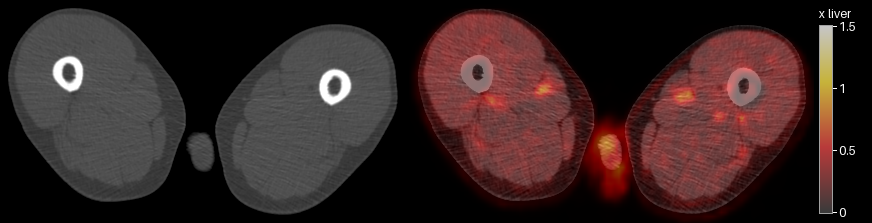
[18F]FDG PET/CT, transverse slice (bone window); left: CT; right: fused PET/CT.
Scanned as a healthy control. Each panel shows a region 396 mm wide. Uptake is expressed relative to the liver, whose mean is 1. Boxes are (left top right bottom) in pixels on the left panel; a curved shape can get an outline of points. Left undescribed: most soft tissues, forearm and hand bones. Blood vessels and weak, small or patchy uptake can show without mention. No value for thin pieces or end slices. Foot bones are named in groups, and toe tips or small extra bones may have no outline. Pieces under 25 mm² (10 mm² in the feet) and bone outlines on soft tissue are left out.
The slice passes through the thighs.
The left femur is at (318 67 351 106), mean uptake 0.2 times the liver's. Right femur (52 55 83 92): mean uptake 0.1 times the liver's.